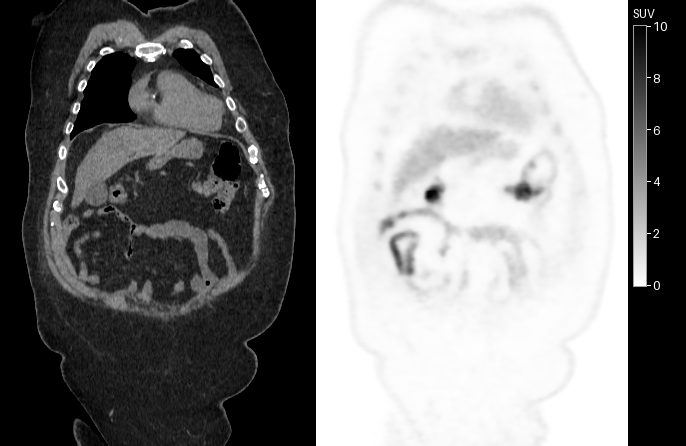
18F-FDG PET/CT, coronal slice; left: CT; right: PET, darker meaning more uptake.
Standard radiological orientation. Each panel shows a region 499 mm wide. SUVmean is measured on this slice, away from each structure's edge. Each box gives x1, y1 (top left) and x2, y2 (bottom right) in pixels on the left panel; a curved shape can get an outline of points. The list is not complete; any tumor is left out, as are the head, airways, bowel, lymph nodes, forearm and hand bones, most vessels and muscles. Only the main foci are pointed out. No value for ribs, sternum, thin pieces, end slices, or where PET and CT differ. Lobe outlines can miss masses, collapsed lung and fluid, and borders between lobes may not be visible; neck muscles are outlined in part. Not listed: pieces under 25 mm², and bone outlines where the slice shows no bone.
The plane lies in the front part of the trunk.
Gallbladder, x1=85 y1=182 x2=107 y2=205, SUVmean about 0.7. Liver outline 119,126 131,126 134,129 177,129 178,131 184,131 184,135 159,155 146,155 129,160 114,174 106,177 104,181 90,184 85,189 81,202 75,207 71,207 79,164 88,150 105,131 111,131: SUVmean about 2.2. The right middle lobe is at x1=70 y1=82 x2=134 y2=137, SUVmean about 0.4. Left upper lobe, x1=174 y1=49 x2=215 y2=85, SUVmean about 0.4. Right upper lobe, x1=83 y1=52 x2=134 y2=92, SUVmean about 0.4. The stomach is at x1=147 y1=136 x2=203 y2=169, SUVmean about 1.4. Myocardium: x1=204 y1=96 x2=220 y2=113. Right atrium, x1=129 y1=87 x2=146 y2=109, SUVmean about 1.1. Right ventricle, x1=149 y1=72 x2=219 y2=130, SUVmean about 1.4. The sternum is at x1=135 y1=42 x2=162 y2=60. The right ribs are at x1=100 y1=47 x2=112 y2=55 and x1=87 y1=61 x2=93 y2=71 and x1=78 y1=80 x2=85 y2=92 and x1=73 y1=103 x2=79 y2=113 and x1=66 y1=122 x2=72 y2=134 and x1=59 y1=147 x2=65 y2=158 and x1=57 y1=177 x2=66 y2=191 and x1=54 y1=201 x2=58 y2=211. Left ribs: x1=183 y1=40 x2=191 y2=48 and x1=200 y1=54 x2=210 y2=64 and x1=214 y1=75 x2=223 y2=86 and x1=226 y1=98 x2=234 y2=109 and x1=235 y1=119 x2=245 y2=132 and x1=249 y1=145 x2=256 y2=151.
There is also increased uptake at x1=74 y1=233 x2=96 y2=274 and x1=191 y1=182 x2=223 y2=198 (brightest of these: peak SUV 8.6 in this picture), outside the named organs. Uptake is also increased at x1=108 y1=185 x2=126 y2=202, x1=66 y1=219 x2=76 y2=230 and x1=83 y1=213 x2=89 y2=216 (brightest of these: peak over SUV 10, where the scale ends).